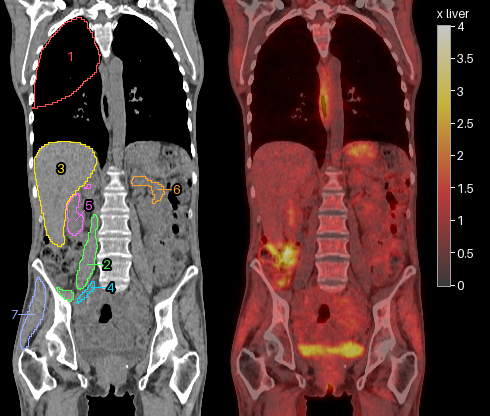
FDG PET/CT, coronal view; CT on the left, PET fused with CT on the right.
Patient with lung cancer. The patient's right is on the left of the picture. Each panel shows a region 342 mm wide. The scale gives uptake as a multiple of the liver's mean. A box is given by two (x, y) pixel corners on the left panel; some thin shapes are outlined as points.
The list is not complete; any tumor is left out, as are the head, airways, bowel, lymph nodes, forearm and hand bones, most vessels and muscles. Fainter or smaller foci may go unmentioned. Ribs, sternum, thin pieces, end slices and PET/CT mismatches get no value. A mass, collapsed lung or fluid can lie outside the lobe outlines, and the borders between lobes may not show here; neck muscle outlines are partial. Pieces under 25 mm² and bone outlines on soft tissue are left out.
The plane lies in the middle of the trunk.
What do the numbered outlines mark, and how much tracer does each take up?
1: right upper lobe, mean uptake 0.3 times the liver's
2: right iliopsoas, mean uptake 0.7 times the liver's
3: liver, here 1.0 times the whole liver's mean
4: right iliac vein
5: right kidney, mean uptake 1.4 times the liver's
6: left kidney, mean uptake 1.1 times the liver's
7: right gluteus medius, mean uptake 1.1 times the liver's
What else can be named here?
Right adrenal gland: (93, 171)-(97, 179)
Urinary bladder: (81, 345)-(106, 361) and (119, 347)-(145, 363); peak uptake 3.1 times the liver's mean
Left lower lobe: (123, 75)-(190, 155); mean uptake 0.3 times the liver's
Right lower lobe: (34, 71)-(108, 166); mean uptake 0.3 times the liver's
Left upper lobe: (112, 15)-(181, 87); mean uptake 0.2 times the liver's
Spleen: (179, 150)-(189, 173) and (142, 165)-(160, 173); mean uptake 0.8 times the liver's
Stomach: (127, 141)-(159, 166); mean uptake 1.7 times the liver's
Aorta: (109, 56)-(125, 164); mean uptake 0.8 times the liver's
Left iliac vein: (131, 275)-(145, 301)
Inferior vena cava: (93, 178)-(98, 185)
Left deep back muscles: (110, 0)-(114, 1)
Right deep back muscles: (81, 0)-(92, 5)
Left gluteus medius: (179, 277)-(200, 348); mean uptake 1.1 times the liver's
Left gluteus minimus: (171, 302)-(186, 348); mean uptake 0.9 times the liver's
Right gluteus minimus: outline (49, 298) (51, 298) (54, 305) (52, 323) (44, 338) (33, 348) (27, 348) (45, 321); mean uptake 0.8 times the liver's
Left psoas: (130, 214)-(151, 288); mean uptake 0.7 times the liver's
Left iliacus: (156, 285)-(174, 301)
Left ilium, acetabulum and ischium: outline (189, 266) (195, 266) (197, 273) (192, 274) (179, 287) (170, 305) (170, 319) (176, 337) (176, 344) (167, 352) (164, 361) (148, 373) (145, 385) (143, 389) (140, 389) (138, 380) (147, 374) (149, 352) (151, 351) (152, 339) (157, 327) (154, 312) (155, 305) (168, 299) (184, 278); mean uptake 0.7 times the liver's
Right ilium and acetabulum: outline (35, 259) (40, 260) (53, 288) (69, 304) (68, 323) (73, 349) (75, 350) (75, 368) (68, 364) (60, 363) (57, 347) (50, 342) (46, 334) (54, 321) (55, 300) (48, 283) (32, 265); mean uptake 0.8 times the liver's
Right inferior pubic (ischiopubic) ramus and ischium: (79, 375)-(86, 387)
Sacrum: (102, 285)-(126, 291)
Left clavicle: (138, 0)-(146, 6)
Right clavicle: (54, 0)-(64, 8)
Left femur: (165, 345)-(198, 404); mean uptake 0.5 times the liver's
Right femur: (18, 341)-(58, 400); mean uptake 0.5 times the liver's
Left humerus: (169, 0)-(175, 1)
Right humerus: (18, 0)-(39, 8); mean uptake 0.2 times the liver's
Left scapula: outline (147, 0) (168, 0) (169, 2) (175, 2) (173, 12) (175, 15) (176, 25) (181, 38) (183, 39) (184, 46) (186, 47) (190, 59) (192, 60) (194, 67) (194, 78) (193, 67) (190, 63) (190, 60) (188, 59) (188, 56) (175, 26) (162, 12) (156, 10) (155, 8) (149, 8) (146, 5); mean uptake 0.5 times the liver's
Right scapula: outline (40, 0) (43, 0) (44, 2) (54, 2) (56, 6) (56, 10) (55, 10) (54, 12) (52, 13) (52, 14) (48, 14) (47, 16) (45, 16) (44, 18) (41, 18) (40, 20) (37, 22) (34, 28) (34, 31) (31, 36) (31, 38) (29, 39) (28, 50) (26, 52) (26, 59) (25, 60) (25, 65) (23, 67) (23, 78) (24, 79) (24, 81) (23, 83) (23, 82) (21, 80) (21, 73) (22, 72) (22, 69) (23, 68) (23, 64) (24, 63) (24, 58) (25, 57) (25, 54) (27, 50) (27, 45) (29, 42) (29, 37) (30, 36) (30, 17) (29, 15) (27, 14) (26, 12) (26, 9) (32, 9) (33, 7) (35, 6) (37, 6); mean uptake 0.5 times the liver's
Vertebrae (parts of 10 levels): (91, 2)-(110, 10) and (105, 6)-(122, 18) and (80, 7)-(96, 18) and (95, 24)-(111, 40) and (96, 39)-(110, 53) and (104, 54)-(108, 55) and (105, 172)-(122, 188) and (101, 193)-(128, 211) and (98, 215)-(130, 233) and (97, 238)-(130, 258) and (97, 260)-(130, 280); mean uptake 1.1 times the liver's
Right ribs: outline (74, 9) (79, 9) (80, 14) (63, 21) (53, 33) (48, 35) (50, 28) (61, 22) and (89, 22)-(92, 29) and (37, 47)-(42, 53) and (32, 60)-(37, 68) and (30, 75)-(34, 85) and (29, 94)-(33, 104) and (29, 112)-(33, 123) and (29, 133)-(33, 143) and (29, 157)-(33, 168) and (32, 186)-(35, 196) and (39, 215)-(40, 220)
Left ribs: outline (124, 6) (130, 7) (138, 15) (147, 17) (153, 21) (156, 29) (154, 29) (147, 21) (143, 20) (136, 14) (122, 12) and (112, 21)-(115, 27) and (166, 39)-(172, 48) and (173, 52)-(179, 61) and (179, 67)-(183, 74) and (182, 82)-(187, 91) and (185, 99)-(190, 110) and (187, 118)-(190, 130) and (190, 142)-(193, 155) and (193, 172)-(195, 183) and (188, 210)-(191, 216)
Increased uptake in or close to the urinary bladder lies at (80, 341)-(144, 357); peak uptake 3.2 times the liver's mean.
A focus of increased uptake lies in the chest, near the midline, next to the right lower lobe and the aorta, at (100, 67)-(108, 98); peak uptake 2.4 times the liver's mean. A focus of increased uptake lies in the chest, near the midline, next to the right lower lobe and the aorta, at (104, 118)-(109, 123); peak uptake 1.8 times the liver's mean.
There is also increased uptake at (60, 277)-(66, 286) (peak uptake 2.5 times the liver's mean), outside the named organs. Uptake is also increased at (48, 242)-(78, 267) (peak uptake 3.8 times the liver's mean).